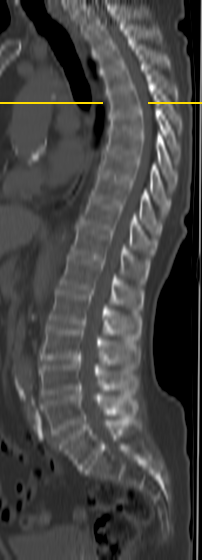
Sagittal CT along the spine; the yellow line, broken over the vertebra, marks the level of the next picture.
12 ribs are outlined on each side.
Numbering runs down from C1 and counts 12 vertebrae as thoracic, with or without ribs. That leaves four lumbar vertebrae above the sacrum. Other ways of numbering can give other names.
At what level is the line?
The line crosses the T5 vertebral body.
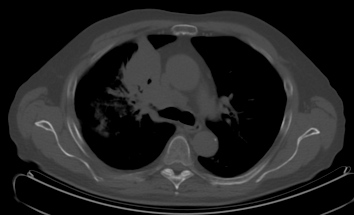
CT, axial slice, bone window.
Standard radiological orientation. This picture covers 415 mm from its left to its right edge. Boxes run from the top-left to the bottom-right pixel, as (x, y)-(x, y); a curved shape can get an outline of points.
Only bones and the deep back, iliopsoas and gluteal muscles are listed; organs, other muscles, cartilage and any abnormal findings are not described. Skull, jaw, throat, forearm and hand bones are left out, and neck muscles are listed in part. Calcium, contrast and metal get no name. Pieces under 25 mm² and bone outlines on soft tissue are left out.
| Structure | Location |
|---|---|
| T5 vertebra | (165, 136)-(190, 165) and outline (162, 171) (172, 173) (175, 176) (189, 172) (192, 174) (184, 179) (176, 188) (168, 178) (162, 175) |
| part of T6 | (164, 169)-(172, 172) and (181, 170)-(188, 174) |
| left 3rd rib | (254, 45)-(272, 61) |
| left 4th rib | (284, 80)-(291, 96) |
| left 5th rib | (280, 113)-(291, 135) |
| left 6th rib | outline (263, 163) (266, 163) (248, 180) (228, 185) (212, 184) (191, 167) (192, 164) (202, 175) (235, 178) (247, 174) |
| right 3rd rib | (92, 46)-(110, 60) |
| right 4th rib | (67, 79)-(75, 98) |
| right 5th rib | (67, 121)-(85, 154) |
| right 6th rib | (117, 174)-(142, 180) and (155, 165)-(161, 169) |
| sternum | (172, 24)-(197, 34) |
| left scapula | outline (312, 127) (318, 130) (317, 134) (304, 137) (299, 142) (295, 154) (287, 162) (269, 171) (256, 181) (262, 173) (279, 166) (287, 160) (294, 152) (298, 138) |
| right scapula | outline (40, 120) (48, 121) (52, 125) (61, 147) (69, 154) (86, 162) (100, 179) (97, 180) (81, 160) (64, 153) (59, 147) (54, 134) (36, 125) (35, 123) |
| left deep back muscles | (181, 178)-(208, 194) |
| right deep back muscles | (145, 177)-(172, 192) |